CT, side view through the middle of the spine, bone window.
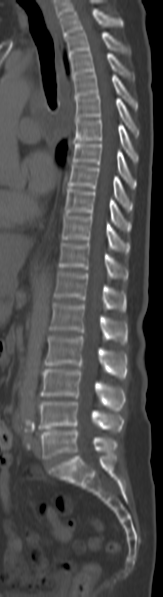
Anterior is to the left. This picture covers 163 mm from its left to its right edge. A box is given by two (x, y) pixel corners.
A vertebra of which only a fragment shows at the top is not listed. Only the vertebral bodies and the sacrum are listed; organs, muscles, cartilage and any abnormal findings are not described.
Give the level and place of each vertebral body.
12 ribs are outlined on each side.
Numbering runs down from C1 and counts 12 vertebrae as thoracic, with or without ribs. That leaves six lumbar vertebrae above the sacrum. Other ways of numbering can give other names.
Vertebral bodies, top to bottom:
- T1: (55, 0)-(72, 12) (cut by the top edge)
- T2: (61, 15)-(80, 32)
- T3: (67, 35)-(87, 52)
- T4: (70, 54)-(92, 71)
- T5: (74, 76)-(97, 95)
- T6: (76, 99)-(100, 116)
- T7: (76, 123)-(101, 140)
- T8: (74, 144)-(101, 162)
- T9: (70, 165)-(98, 186)
- T10: (65, 192)-(93, 212)
- T11: (62, 216)-(90, 238)
- T12: (60, 243)-(87, 266)
- L1: (55, 273)-(87, 296)
- L2: (51, 304)-(83, 329)
- L3: (46, 336)-(83, 365)
- L4: (43, 369)-(80, 395)
- L5: (40, 402)-(77, 428)
- L6: (42, 432)-(76, 457)
- Sacrum and coccyx: (48, 456)-(137, 575)